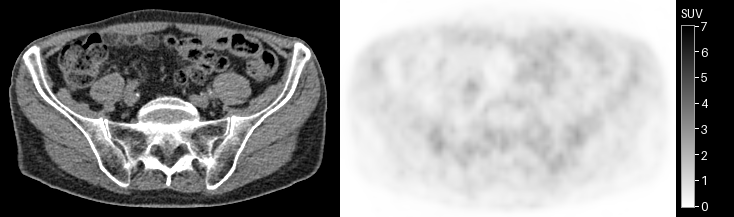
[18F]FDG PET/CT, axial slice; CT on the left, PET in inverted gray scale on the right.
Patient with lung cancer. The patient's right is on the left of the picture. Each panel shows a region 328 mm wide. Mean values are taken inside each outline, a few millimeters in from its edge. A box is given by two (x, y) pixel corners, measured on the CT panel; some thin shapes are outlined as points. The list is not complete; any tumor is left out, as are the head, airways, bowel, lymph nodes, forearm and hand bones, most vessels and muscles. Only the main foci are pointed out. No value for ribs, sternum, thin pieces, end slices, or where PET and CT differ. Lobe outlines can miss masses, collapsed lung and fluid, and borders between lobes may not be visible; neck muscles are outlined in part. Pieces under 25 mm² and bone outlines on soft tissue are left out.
Pelvic level.
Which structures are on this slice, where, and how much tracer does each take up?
Left iliac artery at (206, 88)-(215, 97). Right iliac artery: (124, 80)-(137, 91). Left iliac vein: (189, 94)-(209, 108). Right iliac vein: (123, 92)-(135, 105). Left deep back muscles (175, 174)-(202, 191): SUVmean about 0.8. Right deep back muscles, (133, 171)-(162, 190), SUVmean about 0.9. Left gluteus maximus, outline (290, 137) (294, 138) (295, 145) (286, 161) (246, 184) (229, 187) (233, 175) (246, 160), SUVmean about 0.7. The right gluteus maximus is at outline (44, 142) (55, 143) (80, 155) (103, 175) (106, 185) (93, 184) (61, 167) (44, 150), SUVmean about 0.7. Left gluteus medius, outline (309, 74) (317, 85) (317, 97) (309, 113) (285, 133) (252, 153) (244, 154) (252, 135) (298, 96) (304, 78), SUVmean about 0.7. The right gluteus medius is at outline (21, 85) (85, 138) (91, 152) (88, 156) (47, 136) (30, 121) (19, 102), SUVmean about 0.8. Left psoas (213, 72)-(249, 104): SUVmean about 0.9. Left iliacus outline (287, 68) (285, 87) (274, 101) (251, 113) (236, 111) (248, 105) (264, 89) (274, 85): SUVmean about 1.0. Right psoas (92, 74)-(123, 105): SUVmean about 0.8. The right iliacus is at outline (59, 89) (65, 89) (76, 102) (85, 103) (100, 114) (90, 116) (69, 107) (56, 94), SUVmean about 0.8. The left ilium is at outline (296, 42) (308, 48) (309, 57) (291, 96) (252, 129) (228, 178) (217, 187) (207, 188) (207, 166) (230, 133) (230, 118) (257, 114) (283, 93), SUVmean about 1.5. Right ilium outline (32, 46) (38, 48) (46, 84) (58, 101) (82, 117) (102, 118) (106, 134) (128, 165) (128, 185) (119, 185) (101, 170) (86, 135) (68, 116) (41, 96) (24, 61) (24, 54): SUVmean about 1.3. Sacrum, (106, 118)-(229, 185), SUVmean about 1.4. The vertebra is at (139, 97)-(197, 114).